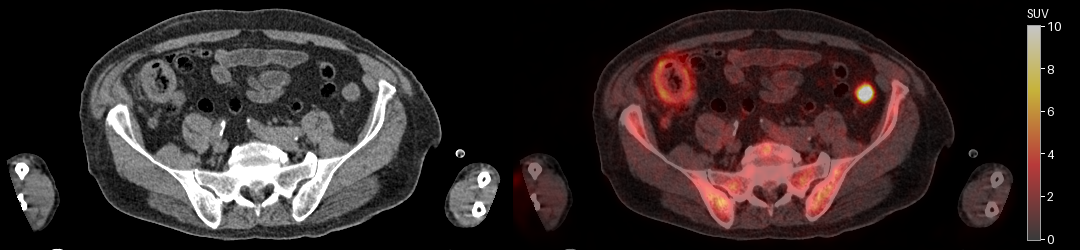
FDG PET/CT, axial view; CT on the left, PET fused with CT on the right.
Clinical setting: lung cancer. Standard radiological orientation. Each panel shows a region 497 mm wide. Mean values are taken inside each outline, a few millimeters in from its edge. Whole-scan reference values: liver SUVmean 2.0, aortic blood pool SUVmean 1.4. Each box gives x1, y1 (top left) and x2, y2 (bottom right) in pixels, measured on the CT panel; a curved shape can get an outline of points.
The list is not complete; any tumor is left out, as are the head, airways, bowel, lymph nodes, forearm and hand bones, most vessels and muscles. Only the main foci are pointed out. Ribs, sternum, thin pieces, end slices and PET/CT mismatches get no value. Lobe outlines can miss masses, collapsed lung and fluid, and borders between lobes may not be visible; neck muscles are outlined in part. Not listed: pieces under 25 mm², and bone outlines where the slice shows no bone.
Pelvic level.
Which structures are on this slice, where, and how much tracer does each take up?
Left iliac artery: x1=248 y1=119 x2=303 y2=138. The right iliac artery is at x1=212 y1=121 x2=223 y2=140. Left iliac vein x1=252 y1=128 x2=299 y2=150: SUVmean about 1.6, below the liver. Right iliac vein at x1=212 y1=139 x2=227 y2=153. Left deep back muscles, x1=264 y1=205 x2=290 y2=226, SUVmean about 0.8. Right deep back muscles x1=223 y1=207 x2=253 y2=227: SUVmean about 1.0. The left gluteus maximus is at x1=315 y1=178 x2=377 y2=220, SUVmean about 0.6. Right gluteus maximus, x1=146 y1=195 x2=196 y2=223, SUVmean about 0.8. The left gluteus medius is at outline 394,108 399,108 404,116 404,130 390,160 329,192 329,185 338,170 380,137, SUVmean about 0.8. The right gluteus medius is at outline 109,134 116,134 140,158 179,184 187,200 147,189 118,172 107,140, SUVmean about 0.9. The left iliopsoas is at x1=301 y1=111 x2=350 y2=155 and x1=357 y1=102 x2=374 y2=140, SUVmean about 1.2. Right psoas x1=183 y1=114 x2=211 y2=150: SUVmean about 1.2. The right iliacus is at x1=157 y1=147 x2=196 y2=167, SUVmean about 1.0. The left ilium is at outline 380,79 393,85 394,92 385,102 384,120 379,129 333,171 322,197 310,214 302,220 295,220 292,202 301,187 315,177 318,161 347,153 365,137 374,120, SUVmean about 3.7. Right ilium outline 120,102 128,108 131,129 140,146 169,167 191,171 193,180 219,202 220,220 216,227 201,220 177,178 127,143 109,123 109,111: SUVmean about 3.6. Sacrum x1=194 y1=154 x2=316 y2=214: SUVmean about 2.7. Vertebra: x1=229 y1=142 x2=283 y2=161.
Further areas of uptake in the abdomen or pelvis: x1=342 y1=83 x2=361 y2=103, x1=142 y1=58 x2=158 y2=101, x1=172 y1=81 x2=177 y2=96 and x1=170 y1=67 x2=175 y2=76; brightest of these: peak over SUV 10, where the scale ends.